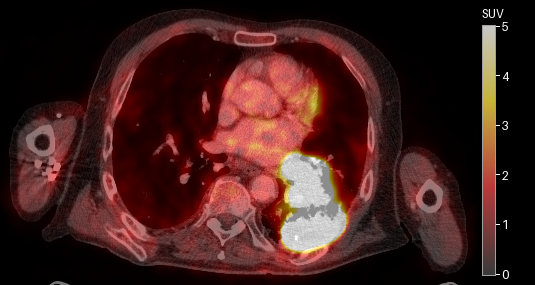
[18F]FDG PET/CT, axial slice; PET fused with CT.
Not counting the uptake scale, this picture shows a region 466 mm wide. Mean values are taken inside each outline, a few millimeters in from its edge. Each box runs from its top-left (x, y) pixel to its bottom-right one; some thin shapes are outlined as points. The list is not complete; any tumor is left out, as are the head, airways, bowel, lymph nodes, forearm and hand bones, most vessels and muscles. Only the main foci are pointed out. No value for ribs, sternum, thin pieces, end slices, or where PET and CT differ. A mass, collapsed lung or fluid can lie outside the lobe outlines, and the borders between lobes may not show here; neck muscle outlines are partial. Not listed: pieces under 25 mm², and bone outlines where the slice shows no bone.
Thoracic level.
On this slice:
- Lower lobe of the left lung: (331, 175) to (347, 195) and (279, 184) to (284, 198) and (269, 201) to (276, 211)
- Lower lobe of the right lung: (113, 82) to (227, 227); mean SUV 0.7
- Middle lobe of the right lung: (131, 59) to (232, 137); mean SUV 0.6
- Upper lobe of the left lung: (276, 44) to (367, 187); mean SUV 0.7
- Upper lobe of the right lung: (140, 35) to (238, 74); mean SUV 0.4
- Heart muscle: (296, 95) to (310, 111)
- Left atrium: (228, 119) to (299, 161); mean SUV 1.9
- Right atrium: (223, 71) to (238, 100)
- Right ventricle: (265, 58) to (304, 95); mean SUV 1.6
- Aorta: (233, 79) to (276, 112) and (251, 175) to (275, 201); mean SUV 1.8
- Left paraspinal muscles: (228, 238) to (266, 261); mean SUV 0.8
- Right paraspinal muscles: (179, 232) to (216, 255); mean SUV 0.8
- Left humerus: (416, 179) to (442, 212); mean SUV 0.5
- Right humerus: (26, 125) to (54, 156); mean SUV 0.4
- Right scapula: outline (122, 227) (142, 248) (145, 253) (144, 259) (139, 259) (108, 231) (110, 228); mean SUV 1.2
- Sternum: (234, 31) to (276, 46)
- Vertebrae (parts of three levels): (207, 179) to (250, 217) and (207, 221) to (242, 244) and (233, 221) to (244, 227) and (219, 250) to (222, 258); mean SUV 1.8
- Right ribs: (113, 74) to (132, 117) and (103, 128) to (112, 158) and (104, 174) to (116, 199) and (196, 211) to (206, 224) and (122, 214) to (149, 239)
- Left ribs: (344, 59) to (364, 86) and (367, 120) to (373, 151) and (360, 173) to (372, 199) and outline (254, 209) (256, 224) (271, 245) (271, 249) (255, 243) (245, 221) (245, 216) and (292, 245) to (327, 264)
Increased uptake in the chest, left of the midline, next to the upper lobe of the left lung and a left rib covers (277, 153) to (347, 252) (peak above the display maximum of SUV 5).